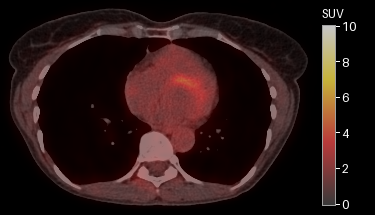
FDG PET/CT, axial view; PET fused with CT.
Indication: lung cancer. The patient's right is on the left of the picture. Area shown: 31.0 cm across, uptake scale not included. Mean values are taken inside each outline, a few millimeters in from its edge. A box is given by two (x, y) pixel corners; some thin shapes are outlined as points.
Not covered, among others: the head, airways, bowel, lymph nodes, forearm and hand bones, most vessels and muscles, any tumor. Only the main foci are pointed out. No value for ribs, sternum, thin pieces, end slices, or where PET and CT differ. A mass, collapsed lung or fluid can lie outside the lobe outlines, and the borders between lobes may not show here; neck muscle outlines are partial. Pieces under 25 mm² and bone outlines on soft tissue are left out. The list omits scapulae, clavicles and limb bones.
Thoracic level.
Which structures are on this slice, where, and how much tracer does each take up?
| Structure | Location | Uptake |
|---|---|---|
| left lower lobe | (178, 94)-(269, 183) | SUVmean about 0.4 |
| right lower lobe | (38, 68)-(149, 182) | SUVmean about 0.3 |
| right middle lobe | (50, 36)-(168, 103) | SUVmean about 0.3 |
| left upper lobe | (175, 37)-(268, 107) | SUVmean about 0.3 |
| myocardium | outline (197, 67) (211, 71) (219, 84) (216, 103) (202, 115) (197, 110) (210, 92) (205, 78) (200, 76) (167, 83) (167, 79) (178, 71) | SUVmean about 2.4 |
| left atrium | (149, 96)-(196, 123) | SUVmean about 1.9 |
| right atrium | (123, 67)-(160, 113) | SUVmean about 1.8 |
| left ventricle | (164, 77)-(209, 109) | SUVmean about 2.9 |
| right ventricle | (150, 47)-(202, 86) | SUVmean about 2.0 |
| aorta | (172, 127)-(194, 152) | SUVmean about 2.0 |
| left deep back muscles | (163, 181)-(209, 198) | SUVmean about 0.9 |
| right deep back muscles | (120, 179)-(152, 198) | SUVmean about 1.3 |
| sternum | (147, 28)-(173, 38) | - |
| vertebrae (parts of two levels) | (139, 133)-(173, 161) and (139, 167)-(146, 172) and (165, 167)-(175, 172) and (138, 173)-(177, 186) | - |
| right ribs | (67, 31)-(99, 49) and (40, 67)-(48, 78) and (32, 87)-(39, 100) and (33, 107)-(39, 123) and (38, 131)-(43, 152) and (119, 159)-(139, 181) and (55, 165)-(80, 189) | - |
| left ribs | (218, 34)-(240, 49) and (261, 70)-(269, 80) and (270, 87)-(276, 96) and (270, 105)-(276, 118) and (264, 130)-(269, 150) and (172, 157)-(201, 183) and (230, 167)-(254, 189) | - |